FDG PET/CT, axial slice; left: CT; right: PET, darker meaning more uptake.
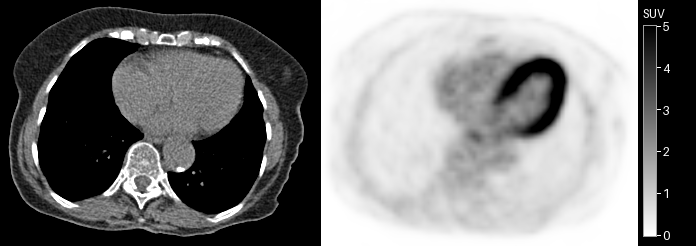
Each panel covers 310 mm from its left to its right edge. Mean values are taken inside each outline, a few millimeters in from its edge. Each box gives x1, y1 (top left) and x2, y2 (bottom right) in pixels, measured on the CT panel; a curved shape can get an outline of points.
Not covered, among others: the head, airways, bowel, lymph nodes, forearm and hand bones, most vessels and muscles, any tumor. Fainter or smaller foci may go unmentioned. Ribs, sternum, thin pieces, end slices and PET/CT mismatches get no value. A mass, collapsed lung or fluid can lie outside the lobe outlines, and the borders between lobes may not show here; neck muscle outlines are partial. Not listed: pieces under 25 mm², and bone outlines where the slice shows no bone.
Chest.
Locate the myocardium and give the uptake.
Outline 216,59 229,60 240,70 243,79 240,104 226,126 211,133 196,133 192,128 217,122 229,109 235,92 232,71 226,66 212,67 174,104 170,96 192,71; above SUV 5, the top of the scale.
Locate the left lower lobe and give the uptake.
At x1=169 y1=123 x2=265 y2=213; SUVmean 0.7.
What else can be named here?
Right atrium: x1=113 y1=63 x2=168 y2=121; SUVmean 2.1
Left upper lobe: x1=231 y1=77 x2=263 y2=124
Right lower lobe: x1=38 y1=97 x2=141 y2=199; SUVmean 0.5
Vertebrae (parts of two levels): x1=124 y1=142 x2=161 y2=190 and x1=124 y1=188 x2=160 y2=207; SUVmean 1.7
Right ventricle: x1=144 y1=50 x2=215 y2=95; SUVmean 2.1
Right middle lobe: x1=49 y1=39 x2=137 y2=102; SUVmean 0.5
Left ventricle: x1=175 y1=67 x2=234 y2=127; SUVmean 2.8
Right ribs: x1=70 y1=42 x2=84 y2=55 and x1=47 y1=77 x2=55 y2=92 and x1=38 y1=108 x2=44 y2=124 and x1=32 y1=143 x2=37 y2=166 and x1=104 y1=170 x2=125 y2=195 and x1=52 y1=193 x2=77 y2=207
Left atrium: x1=147 y1=110 x2=192 y2=130; SUVmean 2.5
Right deep back muscles: x1=89 y1=196 x2=135 y2=218; SUVmean 0.9
Left deep back muscles: x1=146 y1=200 x2=195 y2=224; SUVmean 0.9
Left ribs: x1=233 y1=53 x2=249 y2=72 and x1=258 y1=91 x2=266 y2=107 and x1=266 y1=123 x2=271 y2=139 and x1=259 y1=157 x2=265 y2=176 and x1=161 y1=174 x2=177 y2=200 and x1=207 y1=205 x2=241 y2=221
Aorta: x1=162 y1=137 x2=194 y2=170; SUVmean 1.9